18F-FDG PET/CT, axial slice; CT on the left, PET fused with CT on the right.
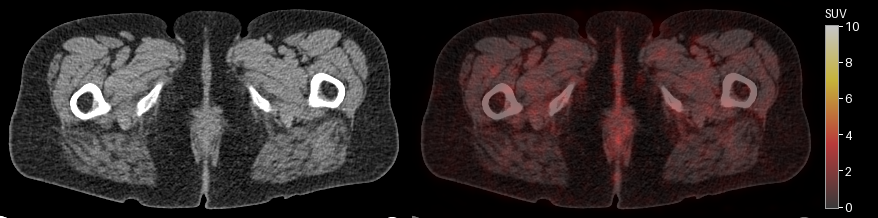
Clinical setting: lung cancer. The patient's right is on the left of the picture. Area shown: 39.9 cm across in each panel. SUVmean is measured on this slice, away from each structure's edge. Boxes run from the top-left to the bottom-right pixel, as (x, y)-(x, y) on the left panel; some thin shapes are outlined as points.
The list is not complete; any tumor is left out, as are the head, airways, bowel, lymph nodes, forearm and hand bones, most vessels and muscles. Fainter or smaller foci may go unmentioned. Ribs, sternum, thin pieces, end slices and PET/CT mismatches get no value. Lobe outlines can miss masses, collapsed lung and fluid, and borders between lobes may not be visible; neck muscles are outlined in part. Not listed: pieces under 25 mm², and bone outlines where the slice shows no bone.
The slice passes through the pelvis.
| Structure | Location | Uptake |
|---|---|---|
| left gluteus maximus | (256, 122)-(346, 180) | SUVmean 0.7 |
| right gluteus maximus | (66, 133)-(153, 181) | SUVmean 0.6 |
| left ischium | (248, 85)-(270, 112) | - |
| right inferior pubic (ischiopubic) ramus and ischium | (136, 82)-(162, 115) | - |
| left femur | (307, 73)-(344, 107) | SUVmean 0.9 |
| right femur | (70, 83)-(110, 119) | SUVmean 1.0 |